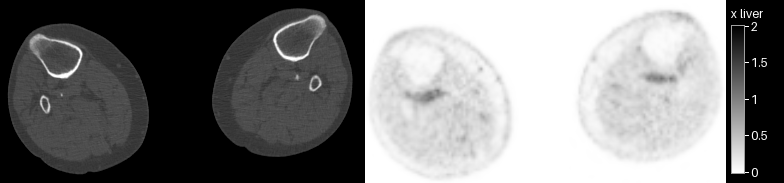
18F-FDG PET/CT, transverse slice (bone window); CT on the left, PET in inverted gray scale on the right.
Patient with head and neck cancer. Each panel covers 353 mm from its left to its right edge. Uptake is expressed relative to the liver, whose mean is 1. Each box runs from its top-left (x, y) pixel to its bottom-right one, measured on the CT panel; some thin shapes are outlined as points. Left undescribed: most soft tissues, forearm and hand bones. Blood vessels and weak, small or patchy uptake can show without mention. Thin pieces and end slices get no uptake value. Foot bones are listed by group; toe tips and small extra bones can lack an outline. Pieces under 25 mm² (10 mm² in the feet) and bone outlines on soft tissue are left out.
Lower legs.
Outlined structures:
Left fibula: (308, 75) to (321, 91)
Right fibula: (39, 95) to (50, 113)
Left tibia: (272, 14) to (325, 62); about 0.1 x liver
Right tibia: (29, 33) to (82, 79); about 0.1 x liver